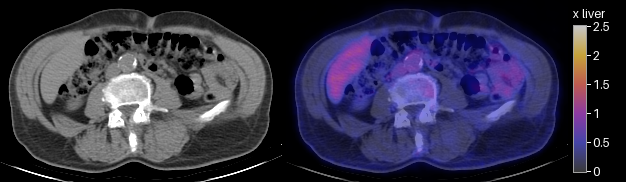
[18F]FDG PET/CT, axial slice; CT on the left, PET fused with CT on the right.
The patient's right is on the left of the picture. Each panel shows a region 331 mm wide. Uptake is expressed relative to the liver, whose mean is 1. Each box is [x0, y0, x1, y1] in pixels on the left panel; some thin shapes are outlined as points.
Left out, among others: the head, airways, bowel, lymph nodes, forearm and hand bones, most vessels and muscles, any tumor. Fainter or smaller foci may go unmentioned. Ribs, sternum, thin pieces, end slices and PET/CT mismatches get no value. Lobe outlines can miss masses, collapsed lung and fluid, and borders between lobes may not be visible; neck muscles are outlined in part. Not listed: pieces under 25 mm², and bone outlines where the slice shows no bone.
Lower abdomen, at the iliac crests.
Outlined structures:
Right kidney: [67, 99, 82, 109]
Liver: [40, 33, 84, 103]; here 0.9 times the whole liver's mean
Aorta: [117, 54, 137, 71]; mean uptake 0.7 times the liver's
Inferior vena cava: [106, 64, 119, 76]
Left deep back muscles: [139, 117, 187, 159]; mean uptake 0.3 times the liver's
Right deep back muscles: [77, 130, 128, 161]; mean uptake 0.2 times the liver's
Left psoas: [155, 78, 178, 108]; mean uptake 0.3 times the liver's
Right psoas: [85, 85, 102, 118]; mean uptake 0.2 times the liver's
Left ilium: [201, 101, 228, 120]
Vertebrae (parts of two levels): [105, 75, 166, 127] and [134, 113, 142, 122] and [114, 117, 123, 126] and [129, 135, 135, 149]